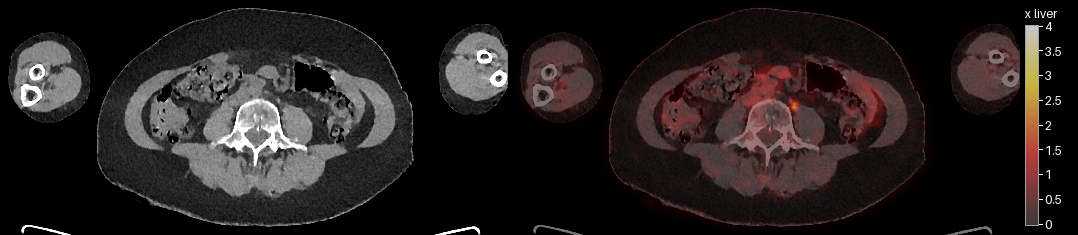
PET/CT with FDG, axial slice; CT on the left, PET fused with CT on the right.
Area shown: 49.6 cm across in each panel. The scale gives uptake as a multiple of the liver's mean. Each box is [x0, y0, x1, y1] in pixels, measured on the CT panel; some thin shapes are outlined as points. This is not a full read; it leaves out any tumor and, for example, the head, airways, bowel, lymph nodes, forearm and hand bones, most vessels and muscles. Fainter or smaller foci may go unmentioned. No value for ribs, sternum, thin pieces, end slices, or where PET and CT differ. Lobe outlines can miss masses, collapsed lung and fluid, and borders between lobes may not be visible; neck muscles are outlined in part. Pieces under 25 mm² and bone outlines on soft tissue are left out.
The slice passes through the abdomen.
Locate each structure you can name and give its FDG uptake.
[{"structure": "left paraspinal muscles", "location": "[262, 151, 321, 193]", "uptake": "about 0.2 x liver"}, {"structure": "right paraspinal muscles", "location": "[193, 148, 250, 192]", "uptake": "about 0.2 x liver"}, {"structure": "left psoas muscle", "location": "[284, 105, 310, 141]", "uptake": "about 0.2 x liver"}, {"structure": "right psoas muscle", "location": "[205, 104, 232, 138]", "uptake": "about 0.2 x liver"}, {"structure": "vertebra", "location": "outline 254,100 267,101 276,107 280,135 291,146 283,148 278,145 276,151 265,146 257,155 252,171 254,152 248,146 237,149 223,141 234,132 238,109", "uptake": "about 0.4 x liver"}]